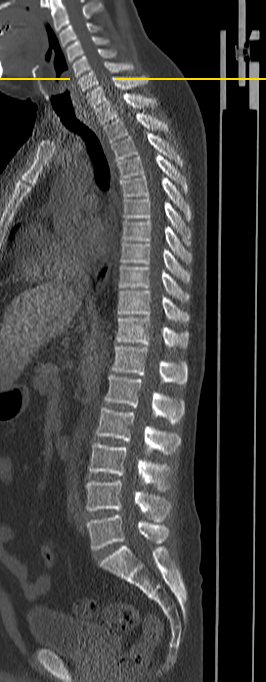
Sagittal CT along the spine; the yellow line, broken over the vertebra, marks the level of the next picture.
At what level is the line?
The line crosses the C6 vertebral body.
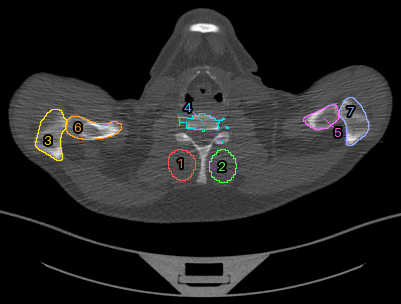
CT, axial slice, bone window.
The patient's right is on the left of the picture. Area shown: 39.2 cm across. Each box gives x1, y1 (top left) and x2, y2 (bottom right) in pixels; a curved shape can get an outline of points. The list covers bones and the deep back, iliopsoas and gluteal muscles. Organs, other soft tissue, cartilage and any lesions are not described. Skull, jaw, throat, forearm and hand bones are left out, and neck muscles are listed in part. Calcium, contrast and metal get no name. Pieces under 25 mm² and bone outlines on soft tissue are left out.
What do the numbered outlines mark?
1: right paraspinal muscles (part)
2: left paraspinal muscles (part)
3: right scapula
4: C6
5: left clavicle
6: right clavicle
7: left scapula
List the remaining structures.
Part of C7: outline 222,132 230,133 228,139 225,142 217,140 211,143 204,163 205,182 197,182 200,173 199,152 191,142 177,140 174,135 185,133 197,146 204,147